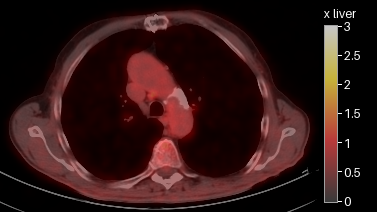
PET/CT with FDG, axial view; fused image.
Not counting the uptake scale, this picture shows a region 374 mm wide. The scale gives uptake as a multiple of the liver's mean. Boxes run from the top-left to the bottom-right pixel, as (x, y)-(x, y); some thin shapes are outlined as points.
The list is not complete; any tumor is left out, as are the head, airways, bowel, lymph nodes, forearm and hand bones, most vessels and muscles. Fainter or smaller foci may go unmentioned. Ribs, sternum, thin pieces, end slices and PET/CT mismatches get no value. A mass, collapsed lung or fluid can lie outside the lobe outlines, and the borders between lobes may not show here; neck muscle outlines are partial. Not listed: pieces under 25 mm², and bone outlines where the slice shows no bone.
Thoracic level.
[{"structure": "left lower lobe", "location": "(180, 132)-(255, 174)", "uptake": "mean uptake 0.2 times the liver's"}, {"structure": "right lower lobe", "location": "outline (159, 134) (150, 148) (147, 163) (133, 176) (108, 179) (93, 173) (117, 157) (148, 145)", "uptake": "mean uptake 0.2 times the liver's"}, {"structure": "left upper lobe", "location": "(155, 24)-(262, 144)", "uptake": "mean uptake 0.2 times the liver's"}, {"structure": "right upper lobe", "location": "(62, 31)-(162, 172)", "uptake": "mean uptake 0.2 times the liver's"}, {"structure": "aorta", "location": "outline (139, 54) (152, 56) (170, 75) (173, 94) (179, 98) (181, 108) (193, 116) (193, 126) (186, 135) (181, 137) (172, 132) (167, 100) (146, 90) (130, 76) (128, 64) (132, 57)", "uptake": "mean uptake 0.8 times the liver's"}, {"structure": "left deep back muscles", "location": "(172, 181)-(198, 195)", "uptake": "mean uptake 0.5 times the liver's"}, {"structure": "right deep back muscles", "location": "(135, 183)-(162, 196)", "uptake": "mean uptake 0.5 times the liver's"}, {"structure": "left scapula", "location": "outline (286, 128) (292, 128) (294, 129) (294, 132) (281, 140) (278, 151) (273, 158) (260, 169) (254, 169) (255, 166) (262, 164) (274, 154) (281, 138) (282, 131)"}, {"structure": "right scapula", "location": "outline (33, 126) (40, 129) (52, 154) (71, 165) (74, 170) (67, 168) (58, 161) (49, 152) (40, 137) (32, 136) (29, 133) (29, 128)"}, {"structure": "sternum", "location": "(145, 15)-(167, 31)"}, {"structure": "vertebrae (parts of two levels)", "location": "(152, 139)-(179, 168) and (170, 173)-(179, 178) and (152, 174)-(161, 178) and (152, 175)-(181, 188)", "uptake": "mean uptake 0.9 times the liver's"}, {"structure": "right ribs", "location": "(65, 50)-(85, 84) and (54, 100)-(60, 118) and (58, 134)-(68, 151) and (75, 162)-(88, 180) and outline (151, 165) (153, 169) (148, 176) (129, 187) (121, 187) (127, 184) (126, 182) (122, 182) (138, 176)"}, {"structure": "left ribs", "location": "(216, 32)-(243, 59) and (258, 79)-(267, 96) and (261, 117)-(268, 135) and (246, 152)-(260, 172) and (182, 170)-(196, 177)"}]